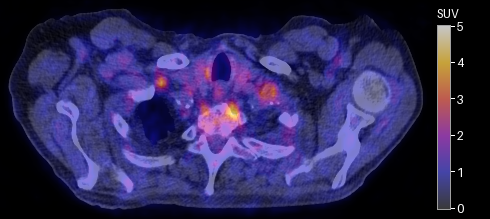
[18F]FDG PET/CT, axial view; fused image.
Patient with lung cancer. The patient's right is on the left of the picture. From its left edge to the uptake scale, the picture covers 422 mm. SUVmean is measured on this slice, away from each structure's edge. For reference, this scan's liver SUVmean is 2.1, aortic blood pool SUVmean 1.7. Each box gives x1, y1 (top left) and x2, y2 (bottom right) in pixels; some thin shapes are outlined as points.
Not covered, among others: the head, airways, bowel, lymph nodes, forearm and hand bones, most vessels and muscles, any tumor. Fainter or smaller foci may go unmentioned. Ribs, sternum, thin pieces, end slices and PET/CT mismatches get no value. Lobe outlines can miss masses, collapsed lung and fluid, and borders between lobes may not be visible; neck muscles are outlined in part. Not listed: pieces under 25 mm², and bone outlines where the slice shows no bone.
Level of the thoracic inlet.
Structures:
Right upper lobe: x1=141 y1=99 x2=172 y2=141
Left thyroid lobe: x1=234 y1=65 x2=247 y2=91
Right thyroid lobe: x1=195 y1=66 x2=207 y2=94
Left deep back muscles: x1=219 y1=159 x2=254 y2=187; SUVmean 0.7
Right deep back muscles: x1=173 y1=154 x2=206 y2=186; SUVmean 0.6
Left clavicle: x1=260 y1=56 x2=290 y2=74; SUVmean 0.7
Right clavicle: x1=157 y1=53 x2=188 y2=68; SUVmean 1.1
Left humerus: x1=351 y1=71 x2=391 y2=115; SUVmean 0.6
Left scapula: outline 350,102 373,115 374,119 358,131 360,150 347,169 344,182 332,186 343,164 342,158 335,155 318,160 308,172 299,172 289,183 289,173 301,166 306,158 311,159 335,144; SUVmean 1.0
Right scapula: outline 61,100 70,101 77,107 79,144 94,162 103,167 91,188 78,184 87,171 87,163 72,139 71,120 57,109 and x1=112 y1=164 x2=132 y2=190; SUVmean 1.1
Vertebrae (parts of two levels): x1=198 y1=110 x2=237 y2=135 and outline 201,136 213,154 220,153 225,143 234,137 255,158 228,155 215,171 212,193 207,193 205,188 210,181 207,160 201,153 187,150 188,143; SUVmean 1.9
Right ribs: x1=130 y1=88 x2=154 y2=101 and x1=113 y1=114 x2=127 y2=136 and x1=182 y1=125 x2=197 y2=139 and x1=124 y1=151 x2=172 y2=167
Left ribs: x1=279 y1=113 x2=297 y2=125 and x1=241 y1=115 x2=245 y2=123 and x1=240 y1=137 x2=292 y2=158
A focus of increased uptake lies in the lower neck or upper chest, near the midline, next to the spine, at x1=227 y1=103 x2=238 y2=120; peak SUV 4.4 in this picture. A focus of increased uptake lies in the lower neck or upper chest, right of the midline, at x1=158 y1=78 x2=164 y2=86; peak SUV 3.6 in this picture. There is a focus of increased uptake in the lower neck or upper chest, left of the midline (peak SUV 3.3 in this picture), at x1=271 y1=88 x2=274 y2=95. At the edge of a vertebra, degenerative change or muscle can take up FDG; infection, inflammation or a tumor can look the same.